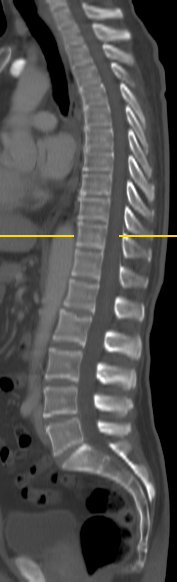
The yellow line on this side view shows where the following axial slice lies.
The line runs through the body of T11.
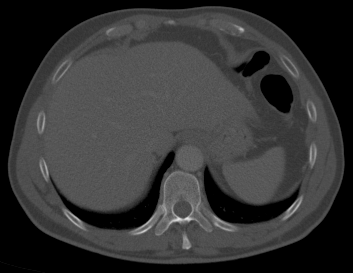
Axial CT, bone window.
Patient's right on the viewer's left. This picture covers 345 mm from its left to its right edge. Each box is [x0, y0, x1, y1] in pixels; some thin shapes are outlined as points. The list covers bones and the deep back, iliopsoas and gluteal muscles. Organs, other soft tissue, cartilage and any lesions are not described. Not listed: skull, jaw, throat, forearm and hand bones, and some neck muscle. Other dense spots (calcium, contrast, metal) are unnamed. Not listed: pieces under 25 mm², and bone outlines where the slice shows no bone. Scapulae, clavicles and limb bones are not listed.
Structures:
- Part of T10: [182, 232, 190, 248]
- T11 vertebra: [155, 171, 212, 234]
- Left 7th rib: [281, 57, 298, 77]
- Left 8th rib: [307, 101, 315, 120]
- Left 9th rib: [310, 144, 315, 168]
- Left 10th rib: [282, 198, 301, 220]
- Left 11th rib: [201, 205, 234, 230]
- Right 7th rib: [52, 61, 70, 82]
- Right 8th rib: [38, 112, 44, 133]
- Right 9th rib: [40, 159, 49, 180]
- Right 10th rib: [64, 209, 85, 230]
- Right 11th rib: outline 158,204 164,207 164,212 156,222 143,233 131,233 131,231 142,226 149,219
- Left deep back muscles: [190, 228, 244, 250]
- Right deep back muscles: [131, 229, 180, 250]